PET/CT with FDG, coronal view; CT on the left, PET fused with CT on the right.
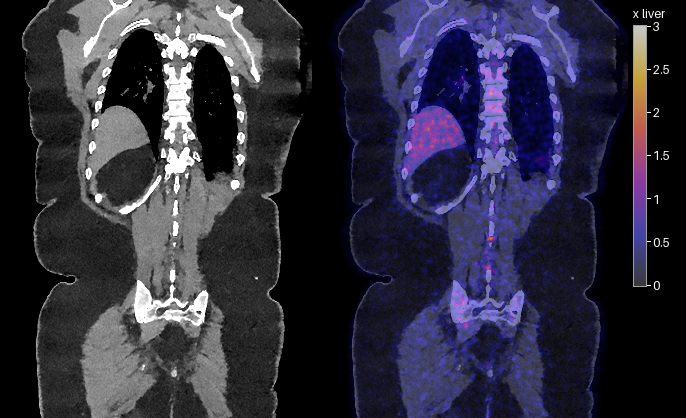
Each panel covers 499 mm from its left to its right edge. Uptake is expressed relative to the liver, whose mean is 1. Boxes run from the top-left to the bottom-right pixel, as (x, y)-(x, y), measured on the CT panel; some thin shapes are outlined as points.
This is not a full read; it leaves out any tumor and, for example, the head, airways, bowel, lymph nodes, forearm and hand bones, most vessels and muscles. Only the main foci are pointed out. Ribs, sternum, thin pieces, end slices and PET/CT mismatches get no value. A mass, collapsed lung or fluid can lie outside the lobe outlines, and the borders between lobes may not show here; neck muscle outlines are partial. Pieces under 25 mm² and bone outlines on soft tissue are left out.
The plane lies in the back part of the trunk.
| Structure | Location | Uptake |
|---|---|---|
| liver | (91, 105)-(148, 170) | here 1.0 times the whole liver's mean |
| left lower lobe | (194, 45)-(237, 175) | mean uptake 0.3 times the liver's |
| right lower lobe | (101, 49)-(163, 157) | mean uptake 0.3 times the liver's |
| right upper lobe | (114, 28)-(157, 59) | mean uptake 0.3 times the liver's |
| left deep back muscles | (176, 169)-(213, 302) and (180, 16)-(196, 43) | mean uptake 0.3 times the liver's |
| right deep back muscles | (134, 181)-(172, 299) and (158, 13)-(175, 38) | mean uptake 0.3 times the liver's |
| left gluteus maximus | (190, 307)-(225, 414) | mean uptake 0.3 times the liver's |
| right gluteus maximus | (85, 305)-(153, 417) | mean uptake 0.3 times the liver's |
| right gluteus medius | (126, 288)-(133, 302) | - |
| left ilium | (194, 289)-(207, 321) | mean uptake 0.7 times the liver's |
| right ilium | (133, 279)-(151, 322) | mean uptake 0.8 times the liver's |
| sacrum and coccyx | (161, 304)-(201, 323) and outline (170, 287) (173, 288) (173, 297) (184, 302) (186, 300) (184, 306) (180, 306) (174, 299) (171, 299) (164, 306) (155, 309) (154, 318) (147, 319) (144, 322) (145, 310) (152, 303) (152, 299) (167, 299) (170, 296) and (172, 370)-(176, 376) | mean uptake 0.6 times the liver's |
| left scapula | outline (217, 5) (224, 13) (231, 13) (236, 6) (242, 6) (242, 12) (234, 16) (233, 25) (237, 32) (242, 34) (251, 50) (254, 65) (259, 75) (258, 80) (252, 73) (252, 58) (243, 39) (238, 37) (230, 21) (222, 17) (218, 12) | - |
| right scapula | outline (109, 0) (113, 0) (116, 4) (130, 0) (125, 7) (114, 10) (104, 19) (92, 47) (85, 55) (83, 48) (85, 41) (97, 32) (102, 19) (112, 10) (112, 4) | mean uptake 0.5 times the liver's |
| vertebrae (parts of 14 levels) | (177, 13)-(179, 19) and (175, 25)-(179, 33) and (187, 33)-(195, 40) and (161, 34)-(186, 48) and (175, 46)-(186, 57) and (168, 48)-(173, 58) and (168, 61)-(171, 64) and (168, 66)-(187, 82) and (168, 83)-(187, 97) and (168, 100)-(187, 114) and (168, 116)-(187, 130) and (169, 133)-(174, 142) and (183, 133)-(186, 142) and (166, 146)-(193, 172) and (165, 165)-(169, 179) and (185, 173)-(187, 177) and (173, 175)-(179, 190) and (173, 199)-(177, 213) and (173, 220)-(177, 233) and (170, 269)-(174, 281) | mean uptake 0.8 times the liver's |
| right ribs | outline (139, 20) (148, 20) (148, 23) (136, 25) (135, 27) (127, 30) (125, 33) (122, 34) (122, 31) (127, 26) and (154, 34)-(160, 40) and (108, 49)-(116, 58) and (161, 49)-(166, 57) and (163, 64)-(167, 73) and (103, 68)-(109, 77) and (166, 81)-(167, 87) and (98, 85)-(104, 93) and (96, 101)-(101, 110) and (163, 114)-(167, 119) and (92, 119)-(97, 129) and (164, 129)-(167, 139) and (89, 141)-(95, 152) and (161, 149)-(165, 157) and (86, 168)-(91, 178) and outline (158, 176) (159, 182) (142, 203) (136, 205) (129, 212) (120, 212) (124, 206) (131, 205) (136, 200) (142, 199) and (96, 194)-(101, 200) | - |
| left ribs | (196, 34)-(223, 45) and (190, 49)-(196, 55) and (223, 56)-(231, 64) and (186, 63)-(190, 72) and (230, 76)-(237, 84) and (187, 79)-(190, 88) and (233, 94)-(239, 103) and (187, 98)-(189, 102) and (236, 111)-(243, 122) and (188, 115)-(190, 120) and (188, 130)-(193, 139) and (236, 133)-(243, 143) and (193, 151)-(199, 160) and (235, 154)-(243, 164) and (230, 179)-(237, 189) | - |